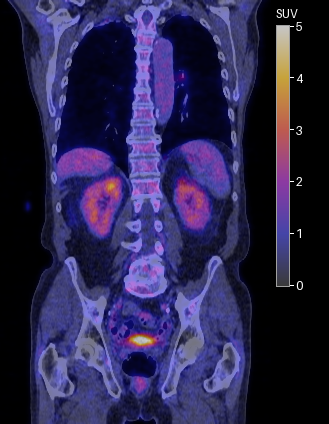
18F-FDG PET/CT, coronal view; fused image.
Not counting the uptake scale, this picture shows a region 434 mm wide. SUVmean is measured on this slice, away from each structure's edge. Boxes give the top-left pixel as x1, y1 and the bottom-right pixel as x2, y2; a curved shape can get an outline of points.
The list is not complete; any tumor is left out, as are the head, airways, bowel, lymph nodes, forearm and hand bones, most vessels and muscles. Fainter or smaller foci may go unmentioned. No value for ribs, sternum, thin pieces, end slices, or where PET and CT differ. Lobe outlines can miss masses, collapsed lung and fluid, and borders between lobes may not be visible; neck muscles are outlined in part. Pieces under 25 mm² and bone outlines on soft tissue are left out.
The plane lies in the back part of the trunk.
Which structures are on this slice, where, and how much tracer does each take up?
[{"structure": "left kidney", "location": "x1=173 y1=186 x2=208 y2=228", "uptake": "SUVmean about 2.1, above the liver"}, {"structure": "right kidney", "location": "x1=79 y1=176 x2=121 y2=237", "uptake": "SUVmean about 2.3, above the liver"}, {"structure": "liver", "location": "x1=57 y1=148 x2=111 y2=179", "uptake": "SUVmean about 1.7"}, {"structure": "left lower lobe", "location": "x1=161 y1=54 x2=231 y2=153", "uptake": "SUVmean about 0.4, well below the liver"}, {"structure": "right lower lobe", "location": "x1=56 y1=56 x2=134 y2=175", "uptake": "SUVmean about 0.4, well below the liver"}, {"structure": "left upper lobe", "location": "x1=162 y1=15 x2=216 y2=63", "uptake": "SUVmean about 0.3, well below the liver"}, {"structure": "right upper lobe", "location": "x1=71 y1=21 x2=134 y2=68", "uptake": "SUVmean about 0.3, well below the liver"}, {"structure": "spleen", "location": "x1=181 y1=139 x2=230 y2=198", "uptake": "SUVmean about 1.4, below the liver"}, {"structure": "aorta", "location": "x1=153 y1=38 x2=174 y2=125", "uptake": "SUVmean about 1.3, below the liver"}, {"structure": "left deep back muscles", "location": "x1=154 y1=0 x2=163 y2=3"}, {"structure": "right deep back muscles", "location": "x1=126 y1=0 x2=139 y2=7"}, {"structure": "left gluteus medius", "location": "x1=206 y1=266 x2=236 y2=340", "uptake": "SUVmean about 0.6"}, {"structure": "right gluteus medius", "location": "x1=41 y1=266 x2=71 y2=346", "uptake": "SUVmean about 0.6"}, {"structure": "left gluteus minimus", "location": "outline 203,300 205,300 207,324 216,338 216,342 210,342 203,335 199,316", "uptake": "SUVmean about 0.6"}, {"structure": "right gluteus minimus", "location": "outline 74,296 78,298 82,311 78,333 69,344 55,344 67,335 72,324", "uptake": "SUVmean about 0.7"}, {"structure": "left psoas", "location": "x1=162 y1=197 x2=180 y2=264", "uptake": "SUVmean about 0.6"}, {"structure": "left iliacus", "location": "x1=184 y1=274 x2=205 y2=295", "uptake": "SUVmean about 0.5"}, {"structure": "right psoas", "location": "x1=112 y1=227 x2=123 y2=245 and x1=119 y1=201 x2=129 y2=222 and x1=117 y1=255 x2=121 y2=262", "uptake": "SUVmean about 0.5"}, {"structure": "right iliacus", "location": "x1=79 y1=280 x2=103 y2=299", "uptake": "SUVmean about 0.4"}, {"structure": "left ilium, acetabulum and ischium", "location": "outline 213,255 217,255 221,262 214,270 207,290 200,300 198,324 202,334 202,344 197,349 193,361 187,363 179,371 174,393 163,399 161,386 168,374 175,341 181,327 179,313 175,306 181,296 190,300 203,290 208,277 208,263", "uptake": "SUVmean about 0.7"}, {"structure": "right ilium, acetabulum and ischium", "location": "outline 67,257 73,257 75,261 78,286 81,292 92,300 97,300 99,296 104,298 104,307 99,325 106,352 109,356 111,372 120,388 118,397 110,395 102,373 92,365 89,365 87,353 79,348 77,340 81,329 83,310 81,300 72,282 69,268 65,264", "uptake": "SUVmean about 0.6"}, {"structure": "sacrum", "location": "x1=125 y1=278 x2=163 y2=297 and x1=177 y1=295 x2=180 y2=301", "uptake": "SUVmean about 1.4"}, {"structure": "right clavicle", "location": "x1=65 y1=0 x2=83 y2=5"}, {"structure": "left femur", "location": "x1=204 y1=343 x2=239 y2=391 and x1=190 y1=345 x2=201 y2=357", "uptake": "SUVmean about 0.6"}, {"structure": "right femur", "location": "x1=38 y1=343 x2=72 y2=399 and x1=73 y1=343 x2=92 y2=363", "uptake": "SUVmean about 0.5"}, {"structure": "right humerus", "location": "x1=36 y1=0 x2=56 y2=16", "uptake": "SUVmean about 0.3"}, {"structure": "left scapula", "location": "outline 219,0 232,0 228,4 228,22 235,56 235,68 237,75 238,97 236,100 234,100 233,98 233,90 235,89 236,85 236,73 233,65 233,51 229,37 228,26 220,18 219,15 214,14 210,8 211,6 216,8 219,5", "uptake": "SUVmean about 0.7"}, {"structure": "right scapula", "location": "outline 59,8 66,9 70,17 78,15 78,18 76,22 64,28 58,39 55,70 50,90 51,104 54,109 54,115 51,115 46,95 46,73 49,58 54,50 54,34 52,24 47,22 46,19", "uptake": "SUVmean about 0.7"}, {"structure": "vertebrae (parts of 17 levels)", "location": "x1=142 y1=0 x2=151 y2=3 and outline 166,0 170,0 171,2 169,7 161,8 158,14 152,14 147,8 145,8 141,14 134,14 136,9 140,6 144,6 145,8 148,6 160,8 161,4 and x1=134 y1=15 x2=157 y2=33 and x1=134 y1=34 x2=153 y2=50 and x1=134 y1=49 x2=150 y2=63 and x1=136 y1=62 x2=148 y2=76 and x1=136 y1=77 x2=149 y2=89 and x1=132 y1=90 x2=152 y2=104 and x1=132 y1=107 x2=153 y2=121 and x1=130 y1=122 x2=156 y2=138 and x1=129 y1=139 x2=158 y2=155 and x1=129 y1=158 x2=158 y2=175 and x1=130 y1=178 x2=160 y2=198 and x1=134 y1=199 x2=142 y2=211 and x1=150 y1=199 x2=158 y2=211 and x1=126 y1=220 x2=139 y2=232 and x1=154 y1=220 x2=161 y2=230 and x1=121 y1=238 x2=141 y2=250 and x1=149 y1=242 x2=162 y2=260 and x1=126 y1=261 x2=164 y2=282", "uptake": "SUVmean about 1.4"}, {"structure": "right ribs", "location": "x1=125 y1=15 x2=133 y2=22 and x1=82 y1=23 x2=92 y2=35 and x1=132 y1=28 x2=134 y2=35 and x1=70 y1=41 x2=77 y2=52 and x1=65 y1=58 x2=70 y2=68 and x1=62 y1=77 x2=67 y2=87 and x1=59 y1=96 x2=64 y2=106 and x1=55 y1=118 x2=59 y2=130 and x1=51 y1=144 x2=55 y2=157 and x1=51 y1=171 x2=55 y2=183 and x1=56 y1=203 x2=59 y2=211"}, {"structure": "left ribs", "location": "x1=157 y1=19 x2=163 y2=22 and x1=200 y1=19 x2=209 y2=29 and x1=213 y1=36 x2=219 y2=44 and x1=218 y1=53 x2=223 y2=61 and x1=222 y1=69 x2=227 y2=80 and x1=223 y1=86 x2=229 y2=98 and x1=228 y1=109 x2=233 y2=121 and x1=231 y1=131 x2=235 y2=145 and x1=234 y1=161 x2=236 y2=172 and x1=233 y1=191 x2=236 y2=200"}]
Further areas of uptake in the abdomen or pelvis: x1=132 y1=336 x2=151 y2=344; peak over SUV 5, where the scale ends.